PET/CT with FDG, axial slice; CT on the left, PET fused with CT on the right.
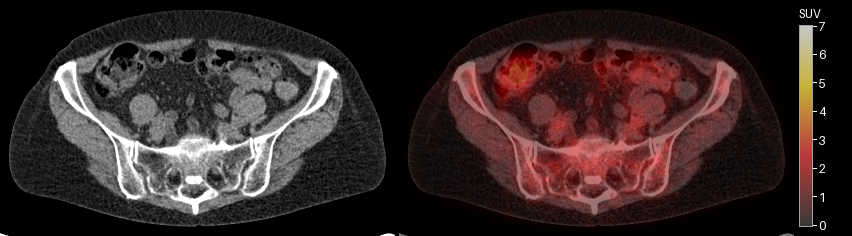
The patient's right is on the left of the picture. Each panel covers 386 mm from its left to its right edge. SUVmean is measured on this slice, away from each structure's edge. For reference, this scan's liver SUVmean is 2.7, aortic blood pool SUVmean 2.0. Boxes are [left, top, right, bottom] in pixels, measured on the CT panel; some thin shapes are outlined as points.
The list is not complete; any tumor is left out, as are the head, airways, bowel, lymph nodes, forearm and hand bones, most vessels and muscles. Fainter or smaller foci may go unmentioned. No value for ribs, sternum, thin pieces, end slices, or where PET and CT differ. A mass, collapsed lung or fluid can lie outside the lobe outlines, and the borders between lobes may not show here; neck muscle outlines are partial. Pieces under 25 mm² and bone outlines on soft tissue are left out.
The slice passes through the pelvis.
Left iliac artery: [232, 116, 243, 125]. Right iliac artery: [154, 113, 173, 121]. Left iliac vein [217, 123, 240, 138]: SUVmean 1.7, below the liver. Right iliac vein: [149, 122, 165, 138]. The left deep back muscles are at [206, 197, 233, 209]. The right deep back muscles are at [154, 196, 188, 212]. The left gluteus maximus is at [272, 160, 302, 189], SUVmean 0.7. Right gluteus maximus [84, 160, 117, 192]: SUVmean 0.6. The left gluteus medius is at outline 335,89 340,96 340,105 330,132 284,167 274,169 272,162 281,136 291,126 319,111, SUVmean 0.8. The right gluteus medius is at outline 54,94 102,134 113,151 116,169 104,167 61,132 51,107, SUVmean 0.9. Left psoas [234, 94, 265, 124]: SUVmean 1.3. Left iliacus: outline 311,86 310,98 299,112 267,132 260,132 261,126 275,114 302,99. Right psoas, [131, 96, 156, 124], SUVmean 1.0. Right iliacus outline 86,97 101,111 116,117 130,129 131,135 121,135 98,118 87,104: SUVmean 0.9. Left ilium, outline 318,62 327,63 336,73 327,98 319,107 298,116 280,131 271,148 267,185 256,195 243,195 241,190 246,173 255,161 252,140 284,125 305,107 317,81, SUVmean 1.5. The right ilium is at outline 71,60 76,62 77,87 86,107 118,136 136,143 131,164 142,182 143,195 140,198 129,198 121,190 114,142 96,121 67,101 55,79 58,68, SUVmean 1.5. The sacrum is at [134, 137, 254, 213], SUVmean 1.7.